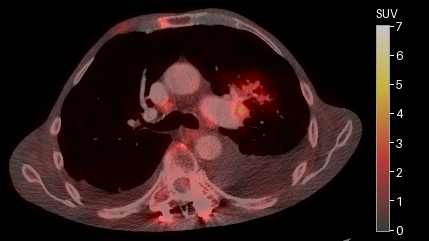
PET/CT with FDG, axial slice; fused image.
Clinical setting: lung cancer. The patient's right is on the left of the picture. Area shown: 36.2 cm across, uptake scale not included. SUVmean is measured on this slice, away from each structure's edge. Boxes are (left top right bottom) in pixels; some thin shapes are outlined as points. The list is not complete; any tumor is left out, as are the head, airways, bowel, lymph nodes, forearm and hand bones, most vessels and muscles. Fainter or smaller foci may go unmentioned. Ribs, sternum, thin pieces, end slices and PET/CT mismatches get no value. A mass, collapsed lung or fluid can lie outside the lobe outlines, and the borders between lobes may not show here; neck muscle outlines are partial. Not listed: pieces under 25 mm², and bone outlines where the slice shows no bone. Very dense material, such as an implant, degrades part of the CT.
Chest.
| Structure | Location | Uptake |
|---|---|---|
| left lower lobe | (237 124 305 155) | SUVmean about 0.3 |
| right lower lobe | outline 163,135 168,138 157,154 155,169 142,183 124,190 118,187 115,193 108,193 80,178 135,157 | SUVmean about 0.4 |
| left upper lobe | outline 193,26 245,30 264,41 295,73 298,91 309,110 305,128 282,123 249,125 264,114 283,117 284,111 280,109 272,78 256,67 214,71 212,77 208,76 196,61 186,57 182,49 177,29 | SUVmean about 0.3 |
| right upper lobe | (59 29 179 178) | SUVmean about 0.3 |
| aorta | (165 63 199 94) and (196 135 221 159) | SUVmean about 1.2 |
| pulmonary artery | (200 96 235 125) | SUVmean about 1.2 |
| left deep back muscles | (194 215 220 225) | - |
| right deep back muscles | (142 214 173 230) | - |
| left scapula | outline 348,122 351,123 352,128 344,144 331,153 323,168 302,183 305,176 322,167 335,145 338,135 | - |
| right scapula | outline 24,165 29,165 36,171 44,187 52,195 69,200 74,206 55,199 38,182 29,181 22,172 | - |
| sternum | (158 14 196 27) | - |
| vertebra | outline 174,152 178,165 187,174 174,179 173,188 185,195 195,184 192,197 168,200 165,197 158,208 151,209 149,204 168,186 163,167 166,155 and (193 161 198 174) and (205 190 213 199) | - |
| right ribs | (74 58 93 85) and (51 118 61 134) and (54 152 62 169) and outline 161,171 165,182 154,194 154,201 141,204 142,209 122,217 100,216 102,210 118,209 141,198 156,182 155,178 159,177 and (66 183 81 203) | - |
| left ribs | (234 18 282 55) and (300 83 312 103) and (310 120 316 146) and (293 163 305 185) and outline 208,181 234,198 258,200 267,197 273,198 275,202 264,208 236,205 232,199 222,195 216,198 207,184 | - |
There is a focus of increased uptake in the chest, left of the midline, next to the pulmonary artery (peak SUV 3.4 in this picture), at (234 102 246 116). There is a focus of increased uptake in the chest, left of the midline (peak SUV 2.7 in this picture), at (243 86 250 92).